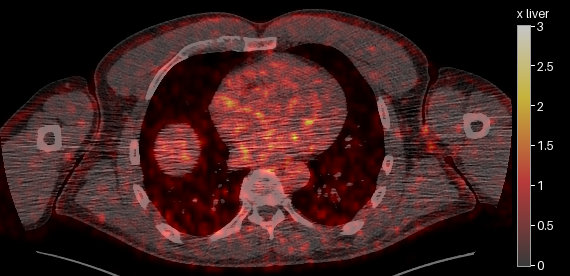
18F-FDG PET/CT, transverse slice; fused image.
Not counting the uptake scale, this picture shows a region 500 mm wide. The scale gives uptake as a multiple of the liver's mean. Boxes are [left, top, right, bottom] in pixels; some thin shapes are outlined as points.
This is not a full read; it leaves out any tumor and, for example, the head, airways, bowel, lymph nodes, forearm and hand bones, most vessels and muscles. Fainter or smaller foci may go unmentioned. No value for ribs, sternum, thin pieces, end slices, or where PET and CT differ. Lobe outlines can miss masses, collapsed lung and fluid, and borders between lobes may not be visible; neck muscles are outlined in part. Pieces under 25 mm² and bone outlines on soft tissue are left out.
Lower chest and upper abdomen.
Liver: [159, 131, 192, 169]. Left lower lobe, [293, 155, 380, 225], mean uptake 0.4 times the liver's. Right lower lobe, [140, 141, 248, 235], mean uptake 0.4 times the liver's. Right middle lobe, [141, 51, 248, 143], mean uptake 0.2 times the liver's. Left upper lobe outline 302,44 323,44 337,49 366,81 374,94 383,131 381,166 366,160 338,162 322,154 341,133 347,119 347,98 339,81 320,63 288,51: mean uptake 0.2 times the liver's. The myocardium is at outline 315,72 328,73 336,78 347,101 347,114 339,134 328,146 320,149 312,147 309,141 323,135 331,124 334,117 331,90 318,83 296,106 288,106 281,100 284,93, mean uptake 0.6 times the liver's. Left atrium, [235, 119, 308, 161], mean uptake 1.0 times the liver's. Right atrium, [209, 73, 247, 138], mean uptake 0.9 times the liver's. Left ventricle, [278, 84, 333, 140], mean uptake 0.8 times the liver's. Right ventricle [246, 55, 314, 95]: mean uptake 0.7 times the liver's. Aorta, [244, 89, 272, 120] and [284, 161, 309, 189], mean uptake 0.8 times the liver's. Left deep back muscles, [277, 224, 316, 249], mean uptake 0.4 times the liver's. Right deep back muscles [223, 225, 267, 251]: mean uptake 0.3 times the liver's. Left humerus [463, 113, 489, 138]: mean uptake 0.3 times the liver's. The right humerus is at [36, 124, 61, 151], mean uptake 0.2 times the liver's. Sternum: [242, 37, 276, 50]. Vertebrae (parts of two levels) at [243, 170, 283, 204] and [249, 210, 260, 220] and [274, 210, 282, 218] and [251, 216, 283, 234]. Right ribs: outline 183,49 185,50 183,55 187,57 177,61 160,79 150,98 146,98 149,85 157,73 and [131, 139, 139, 164] and [134, 185, 148, 206] and outline 241,194 250,205 248,214 237,230 211,241 211,236 240,212 243,205 and [157, 224, 180, 241]. Left ribs: [378, 99, 388, 127] and [383, 156, 391, 172] and [372, 187, 384, 206] and [282, 197, 314, 228] and [341, 221, 362, 234].